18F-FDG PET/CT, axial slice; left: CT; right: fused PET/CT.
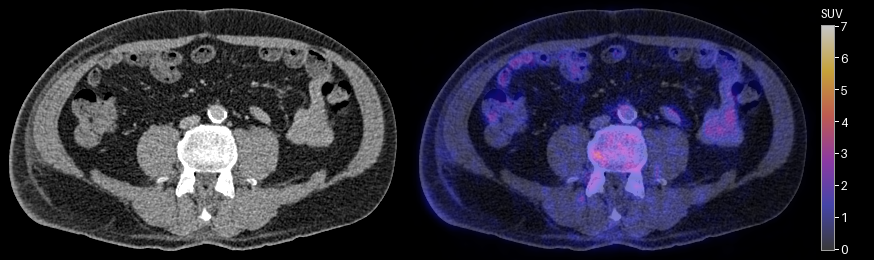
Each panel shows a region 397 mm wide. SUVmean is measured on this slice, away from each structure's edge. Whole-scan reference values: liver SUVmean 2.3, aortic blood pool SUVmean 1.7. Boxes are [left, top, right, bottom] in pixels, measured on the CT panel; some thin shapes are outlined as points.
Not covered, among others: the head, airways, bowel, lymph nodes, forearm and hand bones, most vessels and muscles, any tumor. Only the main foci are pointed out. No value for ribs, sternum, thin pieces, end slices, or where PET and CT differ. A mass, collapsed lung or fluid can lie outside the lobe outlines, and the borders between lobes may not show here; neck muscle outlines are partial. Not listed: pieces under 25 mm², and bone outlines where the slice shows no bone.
Abdomen.
Outlined structures:
- Aorta: [209, 105, 226, 120]
- Inferior vena cava: [179, 115, 200, 128]
- Left deep back muscles: [213, 189, 274, 233]; SUVmean 0.9
- Right deep back muscles: [136, 191, 200, 233]; SUVmean 0.8
- Left psoas: [236, 128, 275, 177]; SUVmean 0.9
- Right psoas: [139, 126, 177, 174]; SUVmean 0.8
- Vertebrae (parts of two levels): [176, 126, 237, 197] and [158, 177, 168, 182] and [247, 178, 255, 184] and [184, 183, 192, 191] and [216, 183, 226, 194] and [202, 211, 209, 219]; SUVmean 2.1